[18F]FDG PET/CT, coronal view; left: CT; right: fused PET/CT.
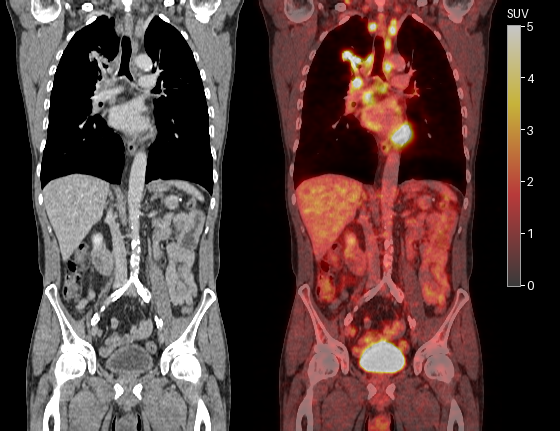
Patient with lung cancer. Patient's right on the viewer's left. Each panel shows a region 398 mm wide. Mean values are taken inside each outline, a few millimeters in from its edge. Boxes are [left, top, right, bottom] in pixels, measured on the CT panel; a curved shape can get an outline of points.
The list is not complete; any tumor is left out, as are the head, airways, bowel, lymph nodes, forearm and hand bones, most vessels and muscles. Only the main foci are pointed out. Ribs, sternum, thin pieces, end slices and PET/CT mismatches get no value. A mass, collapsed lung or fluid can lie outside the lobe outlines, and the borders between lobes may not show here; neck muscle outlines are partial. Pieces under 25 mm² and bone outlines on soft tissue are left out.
The plane lies in the middle of the trunk.
| Structure | Location | Uptake |
|---|---|---|
| left adrenal gland | [150, 193, 157, 200] | - |
| right adrenal gland | [109, 191, 111, 198] | - |
| urinary bladder | [106, 345, 151, 372] | peak above SUV 5, the top of the scale |
| right kidney | [93, 234, 101, 243] | - |
| liver | [43, 174, 108, 259] | SUVmean 2.2 |
| left lower lobe | [145, 99, 212, 192] | SUVmean 0.4 |
| right lower lobe | [40, 109, 123, 186] | SUVmean 0.3 |
| right middle lobe | [49, 92, 92, 115] | SUVmean 0.4 |
| left upper lobe | [144, 17, 204, 117] | SUVmean 0.4 |
| right upper lobe | [51, 17, 117, 95] | SUVmean 0.3 |
| pancreas | [163, 199, 177, 207] | SUVmean 1.8 |
| spleen | outline 168,180 184,180 188,182 191,186 196,187 202,195 202,200 172,183 166,183 | SUVmean 1.4 |
| stomach | [149, 182, 167, 192] | - |
| left atrium | [109, 101, 147, 134] | SUVmean 2.0 |
| aorta | [128, 150, 146, 274] and [134, 54, 151, 68] | SUVmean 1.4 |
| left iliac artery | [134, 279, 149, 301] and [156, 319, 161, 329] | SUVmean 1.3 |
| right iliac artery | outline 128,281 127,288 124,289 122,293 113,301 109,301 105,304 107,296 109,296 115,290 123,287 and [91, 315, 97, 325] | - |
| left common iliac vein | [126, 287, 135, 295] | - |
| left iliac vein | [158, 332, 163, 342] | - |
| right iliac vein | [91, 326, 96, 336] | - |
| right common iliac vein | [114, 279, 120, 288] | - |
| inferior vena cava | [107, 204, 127, 278] | SUVmean 1.4 |
| portal and splenic vein | [166, 197, 174, 198] | - |
| pulmonary artery | [96, 88, 120, 100] and [139, 75, 155, 89] and [105, 81, 109, 83] | SUVmean 1.8 away from the focus |
| left gluteus medius | [207, 304, 222, 361] | SUVmean 0.8 |
| right gluteus medius | [32, 305, 48, 363] | SUVmean 0.8 |
| left gluteus minimus | [197, 315, 210, 363] | SUVmean 0.8 |
| right gluteus minimus | [49, 307, 59, 353] | SUVmean 0.8 |
| left iliopsoas | outline 152,264 160,272 173,319 188,317 200,304 196,314 182,333 167,344 164,340 163,322 154,303 150,276 and [186, 388, 196, 400] | SUVmean 0.9 |
| right iliopsoas | outline 60,305 74,319 85,320 87,313 89,313 88,318 85,320 89,334 86,340 79,338 79,335 65,318 and [62, 384, 71, 398] | SUVmean 0.9 |
| left ilium and acetabulum | outline 205,289 210,289 213,292 214,299 206,307 197,324 194,342 192,343 194,353 181,353 169,362 166,372 162,374 160,364 164,350 181,336 195,318 202,304 | SUVmean 1.1 |
| left pubic bone | [132, 384, 141, 398] | - |
| right ilium and acetabulum | outline 51,283 55,285 56,301 73,333 91,345 95,362 95,368 91,374 88,372 88,364 85,359 81,359 73,353 63,353 62,351 63,337 60,320 45,291 46,287 | SUVmean 1.1 |
| right pubic bone | [114, 382, 122, 398] | - |
| left clavicle | [164, 0, 172, 6] | - |
| right clavicle | [82, 2, 91, 10] | - |
| left femur | [171, 354, 200, 383] and [194, 397, 210, 430] | SUVmean 0.6 |
| right femur | outline 64,352 77,352 82,356 84,370 81,376 67,379 59,386 59,430 43,430 46,405 54,393 56,385 55,367 60,354 | SUVmean 0.6 |
| left humerus | [190, 0, 219, 14] | SUVmean 0.4 |
| right humerus | [31, 0, 60, 21] | SUVmean 0.5 |
| left scapula | [195, 15, 208, 23] | - |
| vertebra | [122, 0, 131, 10] | - |
| right ribs | [86, 17, 95, 25] and [67, 32, 73, 40] and [56, 51, 61, 59] and [49, 66, 55, 74] and [46, 82, 51, 91] and [44, 99, 48, 110] and [43, 118, 47, 128] and [40, 139, 45, 151] and [36, 163, 40, 175] and [39, 193, 41, 203] and [48, 227, 49, 231] | - |
| left ribs | [159, 15, 167, 21] and [181, 32, 186, 38] and [193, 52, 198, 61] and [200, 69, 204, 80] and [204, 88, 209, 98] and [208, 107, 213, 117] and [209, 126, 213, 136] and [211, 146, 214, 158] and [213, 171, 216, 181] and [211, 199, 214, 207] and [205, 227, 207, 231] | - |
Focal uptake in the chest, right of the midline, next to the pulmonary artery and the right upper lobe, at [97, 77, 108, 91]: peak above SUV 5, the top of the scale. Focal uptake in the right lung field, in or next to the right upper lobe, at [89, 51, 119, 70]: peak above SUV 5, the top of the scale. A focus of increased uptake lies in the lower neck or upper chest, left of the midline, next to the left upper lobe, at [135, 19, 142, 35]; peak above SUV 5, the top of the scale. There is a focus of increased uptake in the lower neck or upper chest, near the midline, next to the right upper lobe (peak above SUV 5, the top of the scale), at [115, 22, 123, 31]. There is a focus of increased uptake in the chest, near the midline, next to the aorta (peak above SUV 5, the top of the scale), at [130, 64, 137, 72]. Focal uptake at the edge of the pulmonary artery, at [111, 94, 117, 98]: peak above SUV 5, the top of the scale.